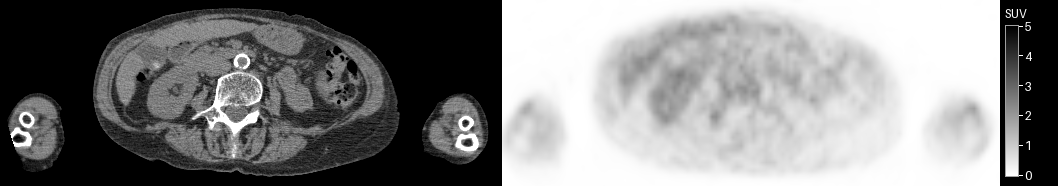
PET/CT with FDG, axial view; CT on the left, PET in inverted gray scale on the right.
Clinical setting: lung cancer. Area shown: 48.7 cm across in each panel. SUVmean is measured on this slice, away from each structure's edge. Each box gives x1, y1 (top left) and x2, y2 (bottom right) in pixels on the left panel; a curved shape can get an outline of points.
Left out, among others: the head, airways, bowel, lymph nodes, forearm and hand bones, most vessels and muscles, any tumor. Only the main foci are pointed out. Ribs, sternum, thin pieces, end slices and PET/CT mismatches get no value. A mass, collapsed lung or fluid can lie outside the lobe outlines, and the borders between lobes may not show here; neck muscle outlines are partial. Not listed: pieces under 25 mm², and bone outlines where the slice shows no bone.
Abdominal level.
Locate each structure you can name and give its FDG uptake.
Gallbladder x1=138 y1=43 x2=159 y2=61: SUVmean 1.9, similar to the liver. Right kidney x1=147 y1=66 x2=197 y2=118: SUVmean 2.0, similar to the liver. Liver, x1=150 y1=20 x2=252 y2=47 and x1=115 y1=49 x2=143 y2=104, SUVmean 1.8. The spleen is at x1=315 y1=71 x2=327 y2=95. Stomach x1=257 y1=26 x2=303 y2=53: SUVmean 1.3, below the liver. Aorta at x1=234 y1=54 x2=248 y2=67. Inferior vena cava, x1=204 y1=59 x2=230 y2=75, SUVmean 1.4, below the liver. The left deep back muscles are at x1=243 y1=125 x2=300 y2=162, SUVmean 0.8. Right deep back muscles x1=167 y1=126 x2=228 y2=161: SUVmean 0.8. Left psoas: x1=269 y1=88 x2=279 y2=111. Right psoas at x1=192 y1=86 x2=207 y2=108. Vertebra x1=194 y1=72 x2=262 y2=131: SUVmean 1.8.